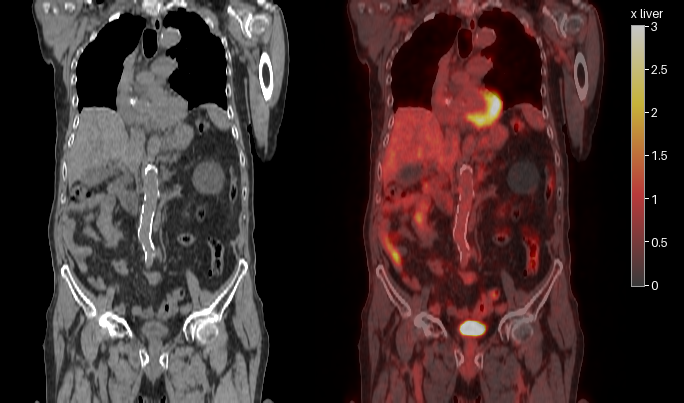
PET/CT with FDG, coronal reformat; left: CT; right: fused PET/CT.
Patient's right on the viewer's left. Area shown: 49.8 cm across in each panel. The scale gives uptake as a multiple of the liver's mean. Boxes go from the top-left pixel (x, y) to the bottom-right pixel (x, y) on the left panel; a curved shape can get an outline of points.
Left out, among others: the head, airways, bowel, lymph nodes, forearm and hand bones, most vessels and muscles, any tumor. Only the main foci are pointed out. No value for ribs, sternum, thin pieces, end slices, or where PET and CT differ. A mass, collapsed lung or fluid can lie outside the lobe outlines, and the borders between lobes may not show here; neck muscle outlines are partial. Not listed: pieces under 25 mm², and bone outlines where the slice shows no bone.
The plane lies in the middle of the trunk.
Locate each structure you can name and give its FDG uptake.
[{"structure": "left adrenal gland", "location": "(162, 162) to (173, 180)"}, {"structure": "urinary bladder", "location": "(142, 322) to (167, 336)", "uptake": "peak above 3 times the liver's mean, the top of the scale"}, {"structure": "gallbladder", "location": "(80, 166) to (107, 186)", "uptake": "mean uptake 0.3 times the liver's"}, {"structure": "left kidney", "location": "(184, 203) to (190, 215)"}, {"structure": "liver", "location": "(67, 109) to (143, 186)", "uptake": "mean uptake on this slice 1.0 times the whole liver's mean"}, {"structure": "left lower lobe", "location": "(218, 103) to (226, 108)"}, {"structure": "right middle lobe", "location": "(80, 87) to (116, 111)", "uptake": "mean uptake 0.3 times the liver's"}, {"structure": "left upper lobe", "location": "(164, 9) to (226, 105)", "uptake": "mean uptake 0.2 times the liver's"}, {"structure": "right upper lobe", "location": "(77, 12) to (144, 99)", "uptake": "mean uptake 0.2 times the liver's"}, {"structure": "pancreas", "location": "(121, 175) to (131, 183) and (168, 153) to (177, 161)"}, {"structure": "spleen", "location": "(205, 103) to (227, 127)", "uptake": "mean uptake 0.6 times the liver's"}, {"structure": "stomach", "location": "(162, 125) to (193, 149)", "uptake": "mean uptake 0.8 times the liver's"}, {"structure": "myocardium", "location": "outline (173, 94) (185, 100) (185, 115) (177, 124) (172, 124) (171, 127) (156, 127) (152, 121) (152, 116) (154, 119) (160, 119) (161, 122) (170, 122) (171, 119) (175, 119) (179, 115) (179, 103) (175, 99) (170, 99)", "uptake": "peak above 3 times the liver's mean, the top of the scale"}, {"structure": "left atrium", "location": "(148, 84) to (167, 111)", "uptake": "mean uptake 0.7 times the liver's"}, {"structure": "right atrium", "location": "(115, 94) to (148, 127)", "uptake": "mean uptake 0.7 times the liver's"}, {"structure": "left ventricle", "location": "(153, 100) to (179, 121)", "uptake": "mean uptake 1.7 times the liver's"}, {"structure": "aorta", "location": "(138, 166) to (158, 249) and (161, 28) to (180, 46) and (134, 100) to (141, 105)", "uptake": "mean uptake 0.7 times the liver's"}, {"structure": "left common iliac artery", "location": "(153, 250) to (159, 255)"}, {"structure": "left iliac artery", "location": "(187, 303) to (191, 308)"}, {"structure": "right common iliac artery", "location": "(145, 253) to (153, 268)"}, {"structure": "right iliac artery", "location": "(113, 306) to (116, 311)"}, {"structure": "left iliac vein", "location": "(181, 306) to (189, 315)"}, {"structure": "right iliac vein", "location": "(117, 306) to (124, 315)"}, {"structure": "inferior vena cava", "location": "(131, 128) to (144, 149) and (129, 159) to (138, 174)", "uptake": "mean uptake 0.9 times the liver's"}, {"structure": "portal and splenic vein", "location": "(114, 162) to (123, 168) and (162, 156) to (168, 158)"}, {"structure": "pulmonary artery", "location": "(136, 59) to (170, 83)", "uptake": "mean uptake 0.7 times the liver's"}, {"structure": "left gluteus medius", "location": "(241, 278) to (256, 330)", "uptake": "mean uptake 0.3 times the liver's"}, {"structure": "right gluteus medius", "location": "(59, 294) to (63, 311)"}, {"structure": "left gluteus minimus", "location": "(230, 284) to (241, 330)", "uptake": "mean uptake 0.3 times the liver's"}, {"structure": "right gluteus minimus", "location": "(64, 281) to (75, 318)"}, {"structure": "left iliopsoas", "location": "outline (233, 269) (235, 269) (234, 277) (229, 286) (225, 287) (223, 293) (220, 293) (206, 308) (198, 308) (195, 311) (187, 283) (187, 275) (192, 275) (195, 278) (201, 291) (216, 291) (217, 287) (221, 287) (228, 280) and (211, 337) to (227, 371)", "uptake": "mean uptake 0.3 times the liver's"}, {"structure": "right iliopsoas", "location": "outline (78, 281) (94, 297) (104, 297) (108, 291) (112, 291) (111, 311) (105, 311) (104, 315) (99, 315) (96, 306) (81, 293) and (81, 337) to (97, 361)", "uptake": "mean uptake 0.3 times the liver's"}, {"structure": "left ilium and acetabulum", "location": "outline (240, 259) (244, 259) (246, 262) (245, 274) (238, 281) (230, 302) (223, 309) (219, 321) (206, 321) (196, 336) (193, 337) (193, 340) (186, 340) (183, 330) (184, 322) (193, 315) (193, 312) (199, 312) (200, 309) (209, 309) (220, 294) (227, 290) (238, 271)", "uptake": "mean uptake 0.3 times the liver's"}, {"structure": "left pubic bone", "location": "(159, 353) to (167, 368)"}, {"structure": "right acetabulum and superior pubic ramus", "location": "(100, 312) to (131, 336)", "uptake": "mean uptake 0.3 times the liver's"}, {"structure": "right hip bone", "location": "outline (63, 266) (67, 266) (69, 274) (80, 293) (94, 306) (95, 315) (93, 318) (89, 318) (86, 315) (83, 306) (77, 302) (69, 284) (62, 277) (61, 269)", "uptake": "mean uptake 0.4 times the liver's"}, {"structure": "right pubic bone", "location": "(140, 350) to (148, 365)"}, {"structure": "right clavicle", "location": "(86, 0) to (90, 2)"}, {"structure": "left femur", "location": "(197, 322) to (217, 343)", "uptake": "mean uptake 0.2 times the liver's"}, {"structure": "left humerus", "location": "(259, 53) to (272, 99) and (249, 16) to (267, 33)", "uptake": "mean uptake 0.2 times the liver's"}, {"structure": "right humerus", "location": "(45, 3) to (47, 8)"}, {"structure": "left scapula", "location": "(228, 6) to (252, 36) and (259, 0) to (271, 8)", "uptake": "mean uptake 0.2 times the liver's"}, {"structure": "right scapula", "location": "(66, 3) to (71, 8)"}, {"structure": "vertebrae (parts of two levels)", "location": "(143, 0) to (155, 5) and (148, 3) to (161, 15)"}, {"structure": "right ribs", "location": "(109, 12) to (118, 21) and (90, 34) to (96, 40) and (77, 50) to (82, 55) and (71, 62) to (76, 68) and (72, 75) to (76, 83) and (72, 97) to (77, 105) and (73, 116) to (77, 127) and (68, 134) to (73, 146) and (63, 162) to (66, 180) and (61, 194) to (64, 202)"}, {"structure": "left ribs", "location": "(162, 0) to (185, 8) and (206, 19) to (212, 27) and (222, 37) to (226, 46) and (225, 53) to (230, 61) and (226, 69) to (230, 74) and (225, 84) to (230, 96) and (228, 106) to (232, 118) and (232, 128) to (238, 136) and (240, 153) to (244, 165) and (242, 187) to (246, 199)"}]
There is also increased uptake at (78, 253) to (82, 258) (peak uptake 2.3 times the liver's mean), outside the named organs.